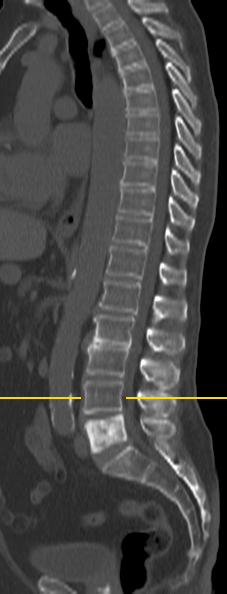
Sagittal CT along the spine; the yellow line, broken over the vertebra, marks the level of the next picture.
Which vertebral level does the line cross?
The slice is at L4.
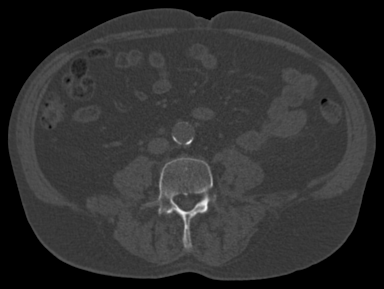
Axial CT, bone window.
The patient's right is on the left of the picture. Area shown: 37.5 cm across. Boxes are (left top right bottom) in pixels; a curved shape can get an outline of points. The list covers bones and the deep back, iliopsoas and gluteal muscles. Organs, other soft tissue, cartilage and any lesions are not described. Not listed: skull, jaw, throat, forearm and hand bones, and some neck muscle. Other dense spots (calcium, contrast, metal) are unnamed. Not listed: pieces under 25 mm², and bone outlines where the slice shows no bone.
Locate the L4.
At (140 158 211 248).
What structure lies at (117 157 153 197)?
Right psoas muscle.
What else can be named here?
Right paraspinal muscles: (117 214 181 260)
Left psoas muscle: (220 149 261 193)
Left paraspinal muscles: (195 211 256 262)